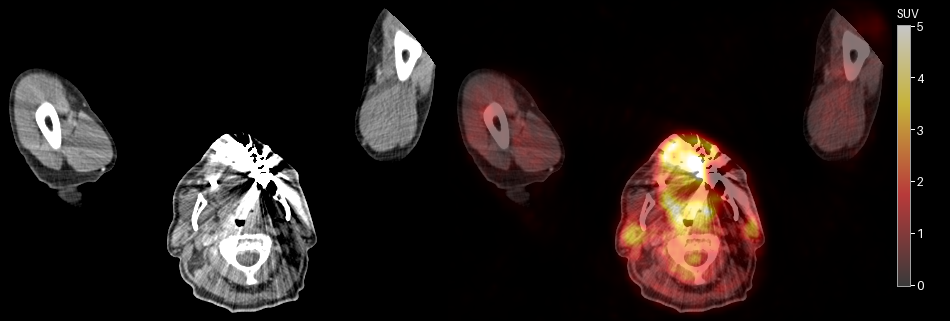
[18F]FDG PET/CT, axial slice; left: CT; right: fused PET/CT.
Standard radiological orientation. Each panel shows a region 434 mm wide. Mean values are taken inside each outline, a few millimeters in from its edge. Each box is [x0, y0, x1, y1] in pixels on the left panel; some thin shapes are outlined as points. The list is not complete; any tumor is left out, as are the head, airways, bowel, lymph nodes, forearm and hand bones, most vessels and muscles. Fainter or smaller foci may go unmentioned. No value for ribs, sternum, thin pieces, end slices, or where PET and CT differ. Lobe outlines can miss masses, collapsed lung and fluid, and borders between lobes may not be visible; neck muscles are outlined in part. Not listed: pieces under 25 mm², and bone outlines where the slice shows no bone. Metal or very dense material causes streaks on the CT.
Level of the upper cervical spine.
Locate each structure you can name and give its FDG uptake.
The left humerus is at [395, 29, 420, 81], SUVmean about 0.3. Right humerus [36, 101, 60, 149]: SUVmean about 0.6. Cervical vertebra [220, 234, 270, 284]: SUVmean about 2.4.
Focal uptake at the level of the upper neck, over 4 cm in front of the spine, near the midline, at [213, 137, 267, 185]: peak over SUV 5, where the scale ends. Focal uptake at the level of the upper neck, near the midline, next to the spine, at [214, 185, 266, 235]: peak over SUV 5, where the scale ends. Focal uptake at the level of the upper neck, far right of the midline, at [177, 227, 193, 242]: peak SUV 3.6 in this picture. A focus of increased uptake lies at the level of the upper neck, far left of the midline, at [301, 222, 306, 230]; peak SUV 3.3 in this picture.